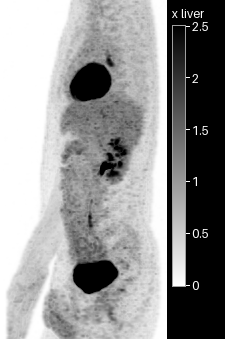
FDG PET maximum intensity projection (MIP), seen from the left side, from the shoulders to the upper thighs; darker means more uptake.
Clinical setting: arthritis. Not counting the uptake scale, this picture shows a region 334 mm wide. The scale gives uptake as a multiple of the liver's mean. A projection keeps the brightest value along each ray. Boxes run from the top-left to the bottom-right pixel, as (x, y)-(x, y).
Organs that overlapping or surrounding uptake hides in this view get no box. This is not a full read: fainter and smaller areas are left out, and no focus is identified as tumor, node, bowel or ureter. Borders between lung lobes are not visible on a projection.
The heart is at (60, 53)-(113, 109), peak above 2.5 times the liver's mean, the top of the scale. The liver is at (57, 83)-(143, 162), projected value about 1.2 x the liver's mean. The urinary bladder is at (70, 259)-(117, 294), peak above 2.5 times the liver's mean, the top of the scale. Kidney region, (99, 127)-(132, 184), peak above 2.5 times the liver's mean, the top of the scale.
Focal uptake at the level of the chest, at (105, 49)-(113, 66): peak above 2.5 times the liver's mean, the top of the scale.